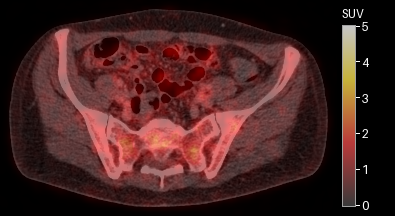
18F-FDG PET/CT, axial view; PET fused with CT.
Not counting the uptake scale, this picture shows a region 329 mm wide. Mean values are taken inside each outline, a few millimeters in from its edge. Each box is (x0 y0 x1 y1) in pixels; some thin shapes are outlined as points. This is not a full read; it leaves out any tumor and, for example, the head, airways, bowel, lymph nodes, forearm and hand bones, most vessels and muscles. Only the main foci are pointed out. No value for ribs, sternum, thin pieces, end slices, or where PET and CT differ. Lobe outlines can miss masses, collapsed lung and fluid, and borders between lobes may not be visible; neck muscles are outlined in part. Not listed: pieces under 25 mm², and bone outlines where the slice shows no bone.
The slice passes through the pelvis.
The left iliac artery is at (204 83 209 88). Left iliac vein: (199 95 213 108). Right iliac vein: (114 90 126 102). Left deep back muscles, (168 175 195 188), SUVmean about 0.6. Right deep back muscles (125 172 156 189): SUVmean about 0.7. Left gluteus maximus (219 136 287 179): SUVmean about 0.4. Right gluteus maximus, outline 47,132 92,153 103,169 103,179 51,152 45,145, SUVmean about 0.5. Left gluteus medius outline 298,73 303,75 304,88 290,122 249,145 234,146 234,138 251,116 277,100: SUVmean about 0.6. Right gluteus medius outline 40,61 44,64 50,88 86,127 90,145 56,131 42,119 33,85 34,69: SUVmean about 0.6. Right gluteus minimus at (48 46 64 95). The left iliopsoas is at (208 63 281 108), SUVmean about 0.7. The right iliopsoas is at (67 60 120 108), SUVmean about 0.7. Left ilium, outline 287,46 293,47 300,55 289,79 277,94 265,100 241,123 215,174 207,177 205,169 210,166 221,137 217,113 247,109 261,100 281,77, SUVmean about 1.5. Right ilium, outline 62,29 67,29 66,72 70,88 82,103 107,116 104,126 107,149 113,165 120,167 120,174 115,179 108,176 84,116 60,83 56,32, SUVmean about 1.4. Sacrum (107 115 218 171) and outline 150,164 158,167 159,170 180,164 183,171 165,176 163,186 161,186 160,176 153,172 141,171 142,167: SUVmean about 1.7.